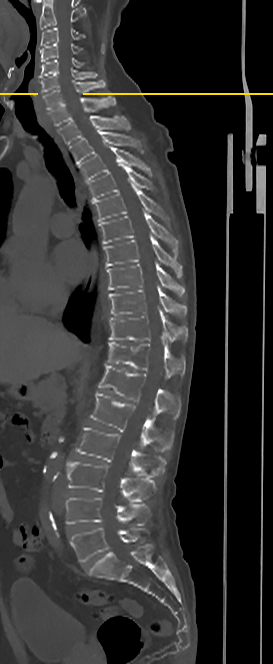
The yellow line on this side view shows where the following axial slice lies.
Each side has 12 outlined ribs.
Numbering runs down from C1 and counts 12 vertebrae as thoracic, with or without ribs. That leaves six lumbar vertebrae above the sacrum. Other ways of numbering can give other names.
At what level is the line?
The line crosses the C7 vertebral body.
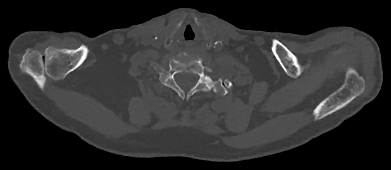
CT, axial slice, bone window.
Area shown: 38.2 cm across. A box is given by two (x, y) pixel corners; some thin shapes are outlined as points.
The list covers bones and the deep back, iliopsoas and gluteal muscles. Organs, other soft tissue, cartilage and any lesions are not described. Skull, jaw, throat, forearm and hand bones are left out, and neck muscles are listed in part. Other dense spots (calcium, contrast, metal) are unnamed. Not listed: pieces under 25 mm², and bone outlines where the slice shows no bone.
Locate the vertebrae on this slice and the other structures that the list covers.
Structures:
C7 vertebra: (150, 58)-(209, 95) and (191, 77)-(207, 93)
Part of T1: (204, 79)-(226, 95)
Left 1st rib: (222, 79)-(232, 88)
Left clavicle: (270, 36)-(310, 76)
Right clavicle: (44, 41)-(91, 78)
Left scapula: outline (345, 56) (353, 56) (358, 62) (361, 92) (346, 106) (310, 121) (310, 114) (347, 83) (347, 73) (337, 66)
Right scapula: (19, 48)-(52, 98)
Left deep back muscles (part): (193, 100)-(219, 125)
Right deep back muscles (part): (152, 92)-(176, 121)